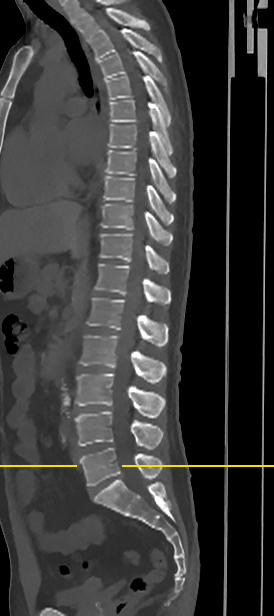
The yellow line on this side view shows where the following axial slice lies.
The slice is at L5.
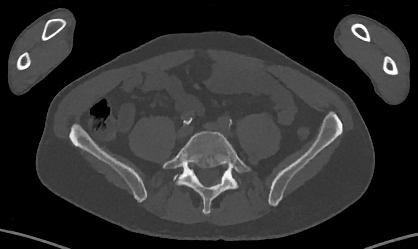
Axial CT, bone window.
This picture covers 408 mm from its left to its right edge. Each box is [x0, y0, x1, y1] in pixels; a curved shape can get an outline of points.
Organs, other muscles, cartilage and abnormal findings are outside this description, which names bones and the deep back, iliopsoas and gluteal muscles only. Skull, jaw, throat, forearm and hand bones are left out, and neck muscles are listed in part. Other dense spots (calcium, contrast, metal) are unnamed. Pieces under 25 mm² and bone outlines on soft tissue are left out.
L5 vertebra: [163, 132, 248, 214]. Left ilium: outline 331,111 342,121 342,133 293,175 275,206 269,205 269,189 277,173 311,148 319,136 323,120. Right ilium at outline 73,123 78,124 105,154 138,173 147,193 143,202 134,199 130,187 115,169 73,145 68,139 68,130. Left deep back muscles at [215, 190, 263, 223]. Right deep back muscles at [150, 181, 200, 221]. Left gluteus medius: outline 329,145 334,145 334,152 323,169 294,191 289,191 287,187 296,173. Right gluteus medius: outline 82,153 109,165 121,176 126,188 119,188 88,166 82,158. The left psoas is at [236, 115, 278, 157]. Left iliopsoas: [278, 145, 306, 166]. Right psoas: [128, 118, 175, 158]. Right iliacus at [116, 155, 129, 163].